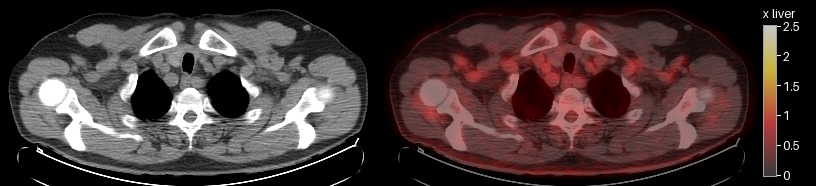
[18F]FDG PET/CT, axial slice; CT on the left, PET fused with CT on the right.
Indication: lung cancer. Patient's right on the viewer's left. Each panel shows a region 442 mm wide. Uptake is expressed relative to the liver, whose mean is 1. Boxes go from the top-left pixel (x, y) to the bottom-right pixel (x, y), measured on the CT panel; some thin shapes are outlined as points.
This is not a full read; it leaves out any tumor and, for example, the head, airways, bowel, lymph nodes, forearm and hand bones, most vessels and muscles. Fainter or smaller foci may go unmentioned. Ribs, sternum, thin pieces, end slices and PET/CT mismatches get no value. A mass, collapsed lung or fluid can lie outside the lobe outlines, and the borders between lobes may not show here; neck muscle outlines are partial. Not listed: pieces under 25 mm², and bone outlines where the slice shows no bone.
Lower neck and top of the chest.
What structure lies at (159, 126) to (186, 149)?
Right deep back muscles, mean uptake 0.3 times the liver's.
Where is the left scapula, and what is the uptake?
Outline (312, 87) (315, 88) (316, 100) (323, 108) (318, 112) (310, 112) (305, 117) (316, 136) (307, 146) (300, 147) (300, 133) (294, 122) (270, 128) (283, 122) (286, 111) (300, 100) (306, 89); mean uptake 0.4 times the liver's.
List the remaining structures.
Left ribs: (241, 79) to (257, 96) and (204, 101) to (213, 111) and (245, 110) to (259, 122)
Right thyroid lobe: (168, 45) to (187, 66)
Right upper lobe: (133, 71) to (170, 120); mean uptake 0.3 times the liver's
Right ribs: (121, 74) to (136, 101) and (169, 103) to (175, 112) and (124, 116) to (136, 126)
Left humerus: (315, 85) to (334, 107)
Right clavicle: (138, 28) to (175, 57); mean uptake 0.5 times the liver's
Vertebrae (parts of two levels): (179, 89) to (200, 97) and outline (199, 102) (202, 111) (215, 121) (202, 123) (192, 134) (189, 147) (188, 134) (178, 125) (168, 122) (176, 116) (179, 103)
Left thyroid lobe: (188, 45) to (206, 62)
Left deep back muscles: (196, 125) to (221, 148); mean uptake 0.3 times the liver's
Left clavicle: (200, 30) to (237, 56); mean uptake 0.5 times the liver's
Left upper lobe: (208, 72) to (247, 116); mean uptake 0.2 times the liver's
Right scapula: outline (72, 91) (80, 105) (91, 113) (95, 123) (105, 126) (110, 133) (129, 132) (136, 137) (117, 137) (84, 124) (79, 131) (83, 148) (72, 147) (64, 137) (64, 131) (72, 118) (67, 113) (56, 110); mean uptake 0.4 times the liver's
Right humerus: (37, 77) to (72, 109); mean uptake 0.2 times the liver's